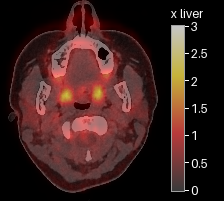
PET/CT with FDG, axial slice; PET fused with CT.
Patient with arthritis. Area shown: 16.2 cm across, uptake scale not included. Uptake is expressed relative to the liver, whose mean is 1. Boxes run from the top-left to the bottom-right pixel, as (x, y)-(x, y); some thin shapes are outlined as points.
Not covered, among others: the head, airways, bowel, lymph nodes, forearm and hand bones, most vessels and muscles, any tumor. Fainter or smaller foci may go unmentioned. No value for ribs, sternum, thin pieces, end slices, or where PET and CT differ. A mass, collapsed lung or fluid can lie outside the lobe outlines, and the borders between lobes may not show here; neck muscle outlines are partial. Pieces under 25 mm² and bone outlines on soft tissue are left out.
Level of the upper cervical spine.
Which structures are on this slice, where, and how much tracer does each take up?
Cervical vertebrae (parts of two levels): (69, 116)-(108, 138) and (63, 125)-(66, 135) and (84, 144)-(97, 163); mean uptake 0.7 times the liver's
Focal uptake at the level of the upper neck, left of the midline, in front of the spine, at (92, 86)-(102, 99): peak uptake 2.2 times the liver's mean. There is a focus of increased uptake at the level of the upper neck, right of the midline, in front of the spine (peak uptake 2.2 times the liver's mean), at (60, 88)-(72, 101).